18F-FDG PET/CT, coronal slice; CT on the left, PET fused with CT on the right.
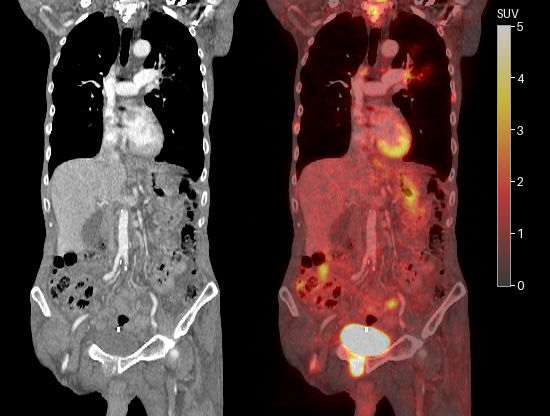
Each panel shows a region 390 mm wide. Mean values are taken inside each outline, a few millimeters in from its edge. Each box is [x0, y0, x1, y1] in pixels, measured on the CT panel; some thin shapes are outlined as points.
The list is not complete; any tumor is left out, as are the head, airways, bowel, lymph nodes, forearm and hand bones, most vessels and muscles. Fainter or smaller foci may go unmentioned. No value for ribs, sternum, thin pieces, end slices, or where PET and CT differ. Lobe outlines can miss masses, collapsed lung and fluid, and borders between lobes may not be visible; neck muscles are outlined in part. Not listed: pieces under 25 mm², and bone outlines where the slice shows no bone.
The plane lies in the middle of the trunk.
| Structure | Location | Uptake |
|---|---|---|
| bladder | [105, 337, 137, 355] | peak above the display maximum of SUV 5 |
| gallbladder | [80, 210, 100, 246] | mean SUV 1.0, below the liver |
| liver | [50, 159, 124, 254] | mean SUV 1.4 |
| lower lobe of the left lung | [165, 105, 203, 175] | mean SUV 0.3, well below the liver |
| lower lobe of the right lung | [48, 141, 100, 170] | mean SUV 0.2, well below the liver |
| middle lobe of the right lung | [50, 97, 101, 145] | mean SUV 0.3, well below the liver |
| upper lobe of the left lung | [141, 17, 201, 140] | mean SUV 0.3, well below the liver |
| upper lobe of the right lung | [52, 15, 118, 98] | mean SUV 0.3, well below the liver |
| pancreas | [146, 204, 152, 211] | - |
| stomach with its contents | [139, 165, 173, 207] | mean SUV 2.3, above the liver |
| heart muscle | outline 151,122 155,122 163,133 162,149 157,155 139,155 130,149 130,144 134,144 141,150 152,150 157,143 156,131 150,125 | mean SUV 2.7, above the liver |
| left atrium | [121, 103, 149, 141] | mean SUV 1.3, similar to the liver |
| right atrium | [102, 109, 120, 145] | mean SUV 1.2, similar to the liver |
| left ventricle | [133, 126, 156, 149] | mean SUV 2.0, above the liver |
| aorta | [118, 210, 127, 254] and [133, 41, 149, 55] | mean SUV 1.2, similar to the liver |
| left iliac artery | [150, 292, 157, 327] | - |
| left common iliac artery | [124, 255, 126, 269] | - |
| right iliac artery | outline 118,253 120,255 120,261 114,273 110,278 103,278 103,275 107,274 113,269 114,259 and [72, 315, 86, 331] | - |
| right femoral artery | [62, 356, 67, 366] | - |
| left external iliac vein | [151, 328, 156, 333] | - |
| right external iliac or femoral vein | [70, 324, 84, 364] | - |
| IVC | [97, 141, 118, 164] and [106, 206, 113, 252] | mean SUV 1.1, below the liver |
| portal or splenic vein | [144, 201, 147, 203] | - |
| pulmonary artery | [114, 71, 152, 95] | mean SUV 1.2, similar to the liver |
| left gluteus medius | [203, 305, 217, 342] | mean SUV 0.6 |
| left gluteus minimus | [193, 307, 206, 344] | mean SUV 0.6 |
| left iliopsoas muscle | outline 195,296 197,296 195,303 176,322 173,331 169,334 161,333 158,329 158,309 161,309 166,315 176,315 190,304 and [174, 358, 190, 378] | mean SUV 0.7 |
| right iliopsoas muscle | [43, 311, 69, 355] | mean SUV 0.7 |
| left pelvic bone | [118, 334, 171, 372] | mean SUV 1.1 |
| left iliac bone | outline 209,281 212,281 215,285 216,293 198,307 185,333 174,338 174,330 179,320 196,303 | mean SUV 0.7 |
| right pubis | [89, 343, 115, 372] | mean SUV 4.0 |
| right iliac bone | [31, 287, 49, 316] | mean SUV 0.6 |
| left clavicle | [166, 0, 174, 3] | - |
| right clavicle | [81, 0, 90, 6] | - |
| left femur | [169, 347, 178, 359] | - |
| left humerus | [205, 0, 219, 5] | - |
| vertebrae (parts of two levels) | [124, 0, 130, 1] and [120, 4, 135, 14] | - |
| right ribs | [76, 13, 87, 23] and [60, 37, 65, 44] and [53, 52, 60, 65] and [48, 82, 52, 93] and [50, 105, 54, 115] and [45, 124, 51, 134] and [45, 148, 50, 160] and [43, 176, 47, 185] and [43, 199, 49, 209] | - |
| left ribs | [140, 2, 145, 5] and [163, 7, 175, 18] and [188, 28, 194, 36] and [197, 49, 202, 57] and [200, 66, 204, 74] and [202, 81, 206, 93] and [202, 112, 206, 125] and [203, 139, 208, 153] and [201, 169, 206, 181] and [201, 191, 206, 205] and [199, 217, 203, 226] | - |
Increased uptake in or close to the bladder lies at [92, 326, 140, 374]; peak above the display maximum of SUV 5.
There is a focus of increased uptake in the lower neck or upper chest, near the midline, next to the spine (SUV up to 3.7 here), at [121, 9, 129, 18]. Focal uptake in the lower neck, near the midline, next to the spine, at [131, 0, 135, 1]: SUV up to 3.4 here. Focal uptake in the chest, left of the midline, at [156, 73, 163, 80]: SUV up to 2.9 here. Uptake next to a vertebra can come from degenerative change or muscle, though infection, inflammation or a tumor can look alike.
Further areas of uptake in the abdomen or pelvis: [102, 324, 109, 325]; peak above the display maximum of SUV 5.